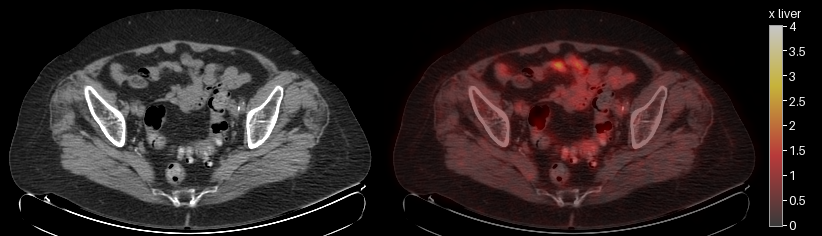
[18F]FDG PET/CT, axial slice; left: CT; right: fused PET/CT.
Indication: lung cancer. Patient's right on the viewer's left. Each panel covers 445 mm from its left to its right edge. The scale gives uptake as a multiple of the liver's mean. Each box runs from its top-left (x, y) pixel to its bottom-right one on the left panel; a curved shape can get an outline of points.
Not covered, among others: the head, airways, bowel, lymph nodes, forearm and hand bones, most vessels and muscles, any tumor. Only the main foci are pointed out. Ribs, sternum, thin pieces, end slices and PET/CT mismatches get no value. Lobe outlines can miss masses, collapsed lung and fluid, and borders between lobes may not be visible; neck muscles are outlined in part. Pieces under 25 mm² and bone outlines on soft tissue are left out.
Pelvic level.
| Structure | Location | Uptake |
|---|---|---|
| left external iliac artery | (238, 100) to (244, 111) | - |
| right external iliac artery | (131, 104) to (136, 112) | - |
| left external iliac vein | (230, 106) to (238, 116) | - |
| right iliac vein | (136, 107) to (144, 116) | - |
| left gluteus maximus | (218, 138) to (313, 199) | mean uptake 0.4 times the liver's |
| right gluteus maximus | (60, 135) to (153, 200) | mean uptake 0.4 times the liver's |
| left gluteus medius | outline (307, 90) (315, 97) (321, 113) (316, 132) (310, 138) (266, 151) (265, 148) (271, 140) (303, 115) (300, 94) | mean uptake 0.4 times the liver's |
| right gluteus medius | (53, 91) to (88, 136) and (98, 144) to (110, 153) | mean uptake 0.4 times the liver's |
| left gluteus minimus | outline (291, 88) (299, 92) (295, 110) (281, 130) (269, 140) (282, 114) (286, 93) | mean uptake 0.5 times the liver's |
| right gluteus minimus | outline (70, 88) (80, 92) (85, 107) (97, 123) (103, 137) (95, 133) (79, 114) (69, 92) | - |
| left iliopsoas | outline (281, 73) (286, 73) (289, 76) (288, 80) (275, 86) (259, 105) (248, 109) (248, 103) (258, 89) | mean uptake 0.4 times the liver's |
| right iliopsoas | outline (83, 77) (98, 83) (125, 103) (126, 113) (122, 114) (111, 106) (85, 84) | mean uptake 0.5 times the liver's |
| left ilium | (247, 86) to (283, 148) | mean uptake 0.4 times the liver's |
| right ilium | (84, 86) to (124, 146) | mean uptake 0.5 times the liver's |
| sacrum | outline (212, 187) (216, 187) (216, 190) (203, 193) (192, 205) (188, 196) (180, 197) (179, 203) (175, 205) (166, 195) (153, 193) (154, 189) (168, 195) (175, 191) (190, 189) (201, 193) | - |